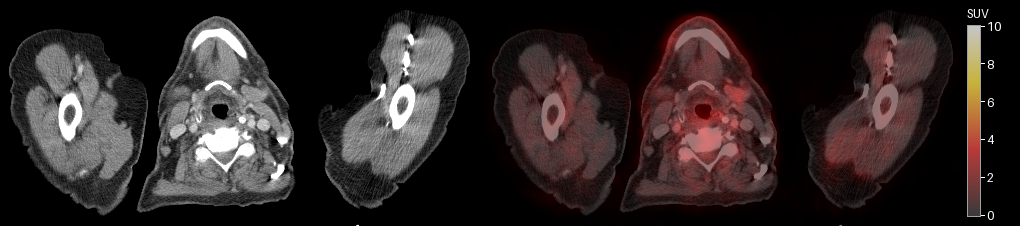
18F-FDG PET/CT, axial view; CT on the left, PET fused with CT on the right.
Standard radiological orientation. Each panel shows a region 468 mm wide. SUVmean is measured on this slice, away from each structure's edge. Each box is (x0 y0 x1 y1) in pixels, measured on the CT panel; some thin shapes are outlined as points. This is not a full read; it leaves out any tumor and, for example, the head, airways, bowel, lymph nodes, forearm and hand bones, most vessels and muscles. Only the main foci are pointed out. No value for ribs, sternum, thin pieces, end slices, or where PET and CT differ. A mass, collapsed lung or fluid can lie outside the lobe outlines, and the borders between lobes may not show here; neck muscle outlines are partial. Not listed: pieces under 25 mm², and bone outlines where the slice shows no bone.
Level of the middle cervical spine.
[{"structure": "left deep back muscles (part)", "location": "(236 163 252 181)"}, {"structure": "right deep back muscles (part)", "location": "(199 176 210 181)"}, {"structure": "left humerus", "location": "(389 83 414 129)", "uptake": "SUVmean about 1.1"}, {"structure": "right humerus", "location": "(59 92 81 140)", "uptake": "SUVmean about 1.1"}, {"structure": "cervical vertebrae (parts of two levels)", "location": "(198 128 238 150) and (242 131 250 139) and outline 245,143 250,143 250,144 252,145 252,147 254,148 252,149 252,152 248,152 247,153 238,153 237,155 235,156 234,161 230,163 229,165 229,167 228,167 226,169 226,170 225,170 225,169 223,167 222,167 222,166 220,164 219,164 218,162 216,162 214,159 211,158 210,156 207,156 206,158 201,158 201,157 200,156 198,156 198,154 196,153 196,149 198,148 203,148 204,149 206,149 207,152 209,153 211,156 214,157 214,158 216,160 217,160 217,161 219,163 221,163 222,165 226,165 227,163 229,163 231,161 231,160 235,158 236,153 238,152 238,149 240,148 242,145 244,145", "uptake": "SUVmean about 2.4"}]
A focus of increased uptake lies at the level of the middle of the neck, left of the midline, in front of the spine, at (250 91 258 101); peak SUV 3.3 in this picture. Focal uptake at the level of the middle of the neck, near the midline, next to the spine, at (220 111 239 126): peak SUV 3.3 in this picture.